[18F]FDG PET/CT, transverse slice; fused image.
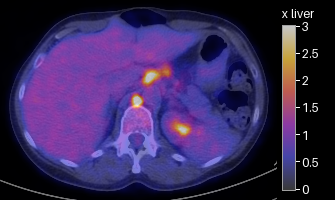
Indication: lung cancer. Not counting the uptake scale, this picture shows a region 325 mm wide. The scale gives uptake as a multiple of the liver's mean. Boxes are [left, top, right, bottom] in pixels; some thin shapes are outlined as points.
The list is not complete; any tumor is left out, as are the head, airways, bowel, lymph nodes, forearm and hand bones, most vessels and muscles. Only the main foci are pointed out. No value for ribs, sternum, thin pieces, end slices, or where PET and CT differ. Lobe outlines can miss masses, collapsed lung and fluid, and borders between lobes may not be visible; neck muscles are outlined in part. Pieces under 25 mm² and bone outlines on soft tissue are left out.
The slice passes through the abdomen.
[{"structure": "left adrenal", "location": "[167, 95, 175, 106]"}, {"structure": "right adrenal", "location": "[109, 94, 120, 118]"}, {"structure": "left kidney", "location": "[162, 110, 187, 141]", "uptake": "about 1.4 x liver"}, {"structure": "liver", "location": "[24, 16, 206, 159]", "uptake": "mean uptake on this slice 1.0 times the whole liver's mean"}, {"structure": "pancreas", "location": "[184, 86, 223, 124]", "uptake": "about 0.7 x liver"}, {"structure": "spleen", "location": "[183, 123, 241, 159]", "uptake": "about 0.8 x liver"}, {"structure": "stomach with its contents", "location": "[197, 35, 229, 89]", "uptake": "about 0.5 x liver"}, {"structure": "aorta", "location": "[142, 85, 160, 104]", "uptake": "about 0.9 x liver"}, {"structure": "IVC", "location": "[111, 85, 128, 94]"}, {"structure": "portal or splenic vein", "location": "[178, 94, 191, 107]"}, {"structure": "left paraspinal muscles", "location": "[142, 153, 192, 181]", "uptake": "about 0.4 x liver"}, {"structure": "right paraspinal muscles", "location": "[80, 154, 130, 180]", "uptake": "about 0.4 x liver"}, {"structure": "vertebrae (parts of two levels)", "location": "[109, 105, 158, 155] and [124, 148, 148, 172]", "uptake": "about 1.1 x liver"}, {"structure": "right ribs", "location": "[34, 54, 42, 67] and [19, 84, 23, 98] and [24, 131, 34, 146] and [92, 150, 103, 157] and [60, 159, 76, 166]"}, {"structure": "left ribs", "location": "[251, 66, 257, 77] and [253, 107, 258, 122] and [171, 154, 184, 160] and [203, 156, 221, 166]"}]
On PET there is increased uptake at [175, 124, 189, 134], in or next to the left kidney (peak above the display maximum of 3 x liver).
Focal uptake in the abdomen, near the midline, next to the spine and the aorta, at [132, 95, 142, 107]: peak above the display maximum of 3 x liver.
There is also increased uptake at [143, 70, 160, 84] and [163, 70, 168, 74] (highest among them: peak above the display maximum of 3 x liver).